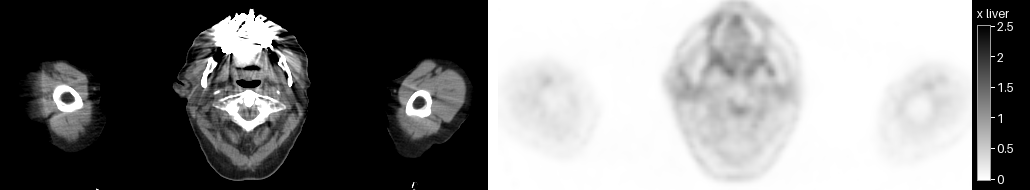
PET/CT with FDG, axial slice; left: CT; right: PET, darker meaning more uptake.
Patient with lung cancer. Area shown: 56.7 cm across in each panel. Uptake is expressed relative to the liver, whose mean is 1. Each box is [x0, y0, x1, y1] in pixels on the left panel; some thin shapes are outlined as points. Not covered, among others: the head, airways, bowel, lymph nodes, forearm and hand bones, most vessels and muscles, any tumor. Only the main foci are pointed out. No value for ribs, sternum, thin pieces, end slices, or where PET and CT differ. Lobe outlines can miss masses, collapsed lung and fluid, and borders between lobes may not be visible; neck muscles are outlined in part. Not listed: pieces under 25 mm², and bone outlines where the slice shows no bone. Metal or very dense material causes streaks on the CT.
Level of the upper cervical spine.
The left humerus is at [406, 89, 431, 116]. Right humerus: [53, 84, 81, 111]. Cervical vertebrae (parts of two levels) at outline 245,91 276,100 284,108 270,112 263,122 248,130 238,124 227,110 215,106 221,99 and [244, 96, 253, 105].